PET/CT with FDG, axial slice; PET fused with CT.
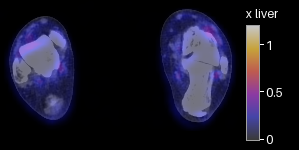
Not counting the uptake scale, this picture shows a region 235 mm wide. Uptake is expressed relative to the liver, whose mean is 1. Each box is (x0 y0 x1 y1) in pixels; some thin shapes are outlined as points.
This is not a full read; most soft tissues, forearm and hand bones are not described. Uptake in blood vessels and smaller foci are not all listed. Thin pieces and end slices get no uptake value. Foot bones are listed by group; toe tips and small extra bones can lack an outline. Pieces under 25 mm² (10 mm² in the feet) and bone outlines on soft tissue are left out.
The slice passes through the ankles or feet.
Outlined structures:
- Left fibula: (218 56 226 72)
- Right fibula: (13 57 31 82); about 0.1 x liver
- Right tibia: (49 31 64 49)
- Left tarsal bones: (178 26 219 115); about 0.1 x liver
- Right tarsal bones: (19 35 59 77) and (50 98 57 106); about 0.1 x liver